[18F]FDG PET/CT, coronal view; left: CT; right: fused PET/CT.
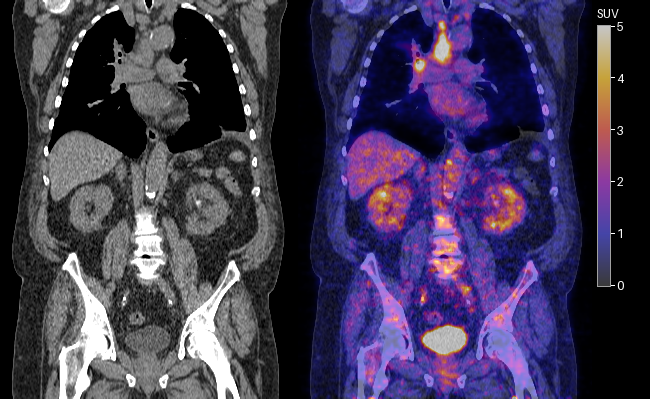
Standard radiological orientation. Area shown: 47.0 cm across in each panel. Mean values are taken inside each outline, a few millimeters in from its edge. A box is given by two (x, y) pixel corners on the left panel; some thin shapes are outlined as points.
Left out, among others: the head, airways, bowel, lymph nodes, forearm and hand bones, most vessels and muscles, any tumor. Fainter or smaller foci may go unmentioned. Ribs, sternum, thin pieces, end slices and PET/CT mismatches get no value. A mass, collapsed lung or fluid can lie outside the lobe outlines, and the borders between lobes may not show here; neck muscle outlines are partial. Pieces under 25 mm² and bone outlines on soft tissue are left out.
The plane lies in the middle of the trunk.
Left adrenal gland at (171, 170)-(181, 181). The right adrenal gland is at (111, 161)-(126, 181). Urinary bladder (125, 326)-(168, 351): peak above SUV 5, the top of the scale. Left kidney, (185, 182)-(228, 233), SUVmean 3.0. The right kidney is at (70, 184)-(112, 231), SUVmean 2.8. Liver (49, 131)-(121, 201): SUVmean 2.2. The left lower lobe is at (166, 118)-(223, 153), SUVmean 0.3. Right lower lobe, (48, 86)-(144, 156), SUVmean 0.4. Right middle lobe, (68, 77)-(113, 93) and (111, 92)-(119, 95), SUVmean 0.4. The left upper lobe is at (170, 9)-(245, 130), SUVmean 0.5. Right upper lobe (70, 11)-(132, 80): SUVmean 0.4. Pancreas at (197, 169)-(210, 177). The stomach is at (182, 150)-(202, 160), SUVmean 1.3. Left thyroid lobe at (152, 0)-(160, 6). Right thyroid lobe: (136, 0)-(145, 10). Myocardium: (170, 105)-(187, 125). Left atrium, (131, 82)-(172, 115), SUVmean 2.0. The aorta is at (145, 142)-(166, 198) and (150, 26)-(173, 50), SUVmean 2.1. Left iliac vein, (155, 275)-(176, 302), SUVmean 3.0. Pulmonary artery (117, 66)-(153, 81) and (156, 58)-(173, 74): SUVmean 1.7. Left gluteus medius, (231, 281)-(252, 338), SUVmean 1.1. Right gluteus medius, (45, 272)-(71, 349), SUVmean 1.3. Left gluteus minimus, (216, 294)-(232, 340), SUVmean 1.1. Right gluteus minimus, (63, 288)-(85, 342), SUVmean 1.1. The left iliopsoas is at outline (166, 221) (173, 223) (177, 230) (177, 235) (182, 240) (185, 240) (192, 249) (193, 258) (195, 259) (195, 286) (197, 288) (203, 283) (214, 283) (220, 273) (225, 272) (224, 278) (216, 291) (191, 312) (187, 312) (184, 308) (180, 292) (170, 269) (166, 227) (164, 226), SUVmean 1.3. Right iliopsoas (84, 221)-(130, 306): SUVmean 1.2. The left ilium and acetabulum are at outline (230, 260) (233, 260) (239, 274) (237, 280) (224, 292) (217, 303) (212, 317) (214, 331) (199, 331) (191, 338) (187, 338) (183, 343) (184, 353) (180, 359) (178, 357) (180, 335) (187, 318) (221, 286), SUVmean 1.8. Left inferior pubic (ischiopubic) ramus at (159, 375)-(167, 387). Right ilium and acetabulum, outline (68, 253) (74, 253) (83, 284) (104, 307) (115, 350) (115, 359) (103, 357) (106, 349) (105, 343) (97, 334) (83, 332) (81, 329) (86, 317) (86, 307) (79, 288) (70, 273) (62, 267) (68, 258), SUVmean 1.6. The right inferior pubic (ischiopubic) ramus is at (126, 375)-(134, 385). Left femur, (187, 330)-(239, 398), SUVmean 1.2. The right femur is at (59, 330)-(106, 398), SUVmean 1.2. The right humerus is at (42, 0)-(69, 12), SUVmean 1.1. Vertebrae (parts of three levels), (135, 214)-(156, 233) and (133, 236)-(161, 254) and (131, 259)-(163, 278), SUVmean 2.7. Right ribs: (106, 6)-(118, 12) and (91, 17)-(99, 23) and (79, 30)-(85, 36) and (72, 43)-(77, 50) and (67, 58)-(71, 66) and (62, 77)-(67, 85) and (56, 96)-(60, 106) and (49, 118)-(53, 128) and (44, 146)-(47, 156) and (43, 176)-(48, 184). The left ribs are at (182, 4)-(195, 8) and (205, 15)-(212, 21) and (219, 30)-(225, 36) and (227, 45)-(232, 51) and (232, 64)-(237, 72) and (239, 84)-(245, 93) and (244, 105)-(249, 115) and (250, 129)-(254, 139) and (252, 157)-(256, 166) and (253, 187)-(259, 196).
On PET there is increased uptake at (193, 223)-(196, 228) and (206, 189)-(215, 198), in or next to the left kidney (highest among them: peak above SUV 5, the top of the scale). On PET there is increased uptake at (79, 191)-(88, 198), in or next to the right kidney (peak above SUV 5, the top of the scale).
Increased uptake in the chest, near the midline, next to the aorta covers (133, 21)-(152, 63) (peak above SUV 5, the top of the scale). A focus of increased uptake lies in the chest, right of the midline, next to the pulmonary artery and the right upper lobe, at (116, 58)-(126, 70); peak above SUV 5, the top of the scale.